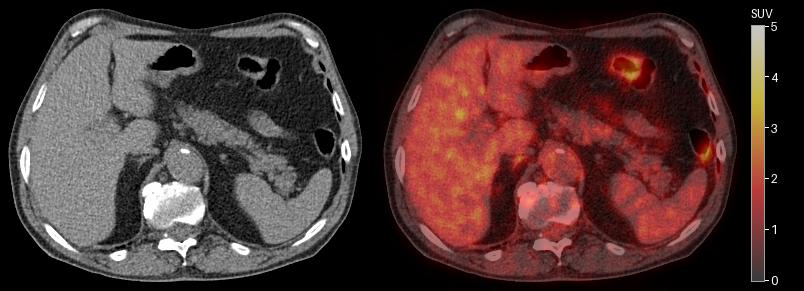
18F-FDG PET/CT, axial slice; left: CT; right: fused PET/CT.
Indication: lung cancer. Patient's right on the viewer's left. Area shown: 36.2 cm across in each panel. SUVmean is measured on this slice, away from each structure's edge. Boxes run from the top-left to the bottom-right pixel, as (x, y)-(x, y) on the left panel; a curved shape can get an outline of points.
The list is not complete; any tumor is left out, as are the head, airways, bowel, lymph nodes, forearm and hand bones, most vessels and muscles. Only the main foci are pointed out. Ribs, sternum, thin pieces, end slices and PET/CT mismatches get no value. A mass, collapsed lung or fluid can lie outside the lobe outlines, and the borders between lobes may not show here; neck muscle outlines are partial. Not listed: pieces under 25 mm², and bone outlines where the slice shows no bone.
Abdomen.
The right adrenal gland is at (135, 155)-(151, 165). Liver, (30, 34)-(173, 245), SUVmean 1.9. The pancreas is at outline (178, 101) (198, 111) (217, 115) (238, 131) (245, 132) (264, 154) (285, 158) (285, 165) (296, 174) (293, 185) (284, 191) (254, 151) (245, 145) (227, 145) (220, 140) (209, 142) (179, 116) (170, 116) (172, 112) (177, 113) (175, 103), SUVmean 1.4, below the liver. Spleen, (235, 169)-(331, 243), SUVmean 1.5, below the liver. Stomach (144, 43)-(200, 86): SUVmean 0.9, below the liver. The aorta is at (167, 149)-(202, 182), SUVmean 1.5, below the liver. Inferior vena cava at (129, 144)-(157, 153). The portal and splenic vein is at (98, 120)-(122, 136) and (238, 151)-(266, 170). Left deep back muscles (190, 243)-(249, 270): SUVmean 0.6. Right deep back muscles, (120, 248)-(177, 271), SUVmean 0.7. Vertebrae (parts of two levels) at (143, 183)-(197, 219) and (178, 206)-(203, 223) and (160, 238)-(196, 257) and (158, 238)-(169, 247). The right ribs are at (33, 83)-(46, 110) and (21, 146)-(28, 180) and (44, 224)-(74, 250) and (109, 251)-(125, 259). The left ribs are at (332, 92)-(342, 113) and (341, 140)-(350, 159) and (294, 220)-(325, 245) and (234, 243)-(249, 254).